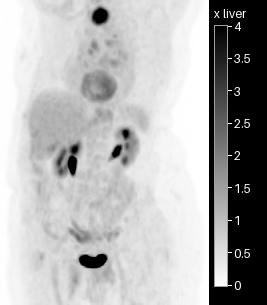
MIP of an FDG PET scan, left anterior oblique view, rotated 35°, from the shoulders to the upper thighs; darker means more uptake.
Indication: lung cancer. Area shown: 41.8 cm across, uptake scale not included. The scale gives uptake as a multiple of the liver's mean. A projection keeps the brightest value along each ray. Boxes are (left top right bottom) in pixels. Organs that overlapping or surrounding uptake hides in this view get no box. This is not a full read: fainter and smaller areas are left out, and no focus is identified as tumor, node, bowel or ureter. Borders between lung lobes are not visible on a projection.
Visible uptake, head to foot:
Heart: (60 59 118 105); peak uptake 2.4 times the liver's mean
Liver: (25 90 96 163); projected value about 1.1 x the liver's mean
Spleen: (111 103 150 140); projected value about 0.9 x the liver's mean
Left kidney: (109 129 140 170); peak above 4 times the liver's mean, the top of the scale
Right kidney: (51 140 86 183); peak above 4 times the liver's mean, the top of the scale
Urinary bladder: (75 252 109 270); peak above 4 times the liver's mean, the top of the scale
There is a focus of increased uptake in the chest, right of the midline (peak above 4 times the liver's mean, the top of the scale), at (90 4 110 28). Focal uptake in the chest, right of the midline, at (90 39 99 50): peak uptake 2.0 times the liver's mean. There is a focus of increased uptake in the chest, right of the midline (peak uptake 1.8 times the liver's mean), at (86 47 94 55).
Further areas of uptake project over the abdomen or pelvis at (75 234 87 243); peak uptake 2.4 times the liver's mean.